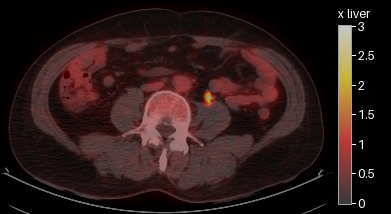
PET/CT with FDG, axial view; fused image.
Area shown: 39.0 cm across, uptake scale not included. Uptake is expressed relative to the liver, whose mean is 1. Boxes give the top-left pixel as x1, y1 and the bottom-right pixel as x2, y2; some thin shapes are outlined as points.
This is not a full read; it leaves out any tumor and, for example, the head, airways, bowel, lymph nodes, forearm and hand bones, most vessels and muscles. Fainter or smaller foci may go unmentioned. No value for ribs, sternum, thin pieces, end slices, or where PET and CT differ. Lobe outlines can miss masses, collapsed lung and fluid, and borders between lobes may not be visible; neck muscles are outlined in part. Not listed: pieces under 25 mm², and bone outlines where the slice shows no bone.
Abdominal level.
Structures:
- Aorta: x1=173 y1=76 x2=191 y2=90; mean uptake 0.7 times the liver's
- Inferior vena cava: x1=146 y1=82 x2=163 y2=89
- Left deep back muscles: x1=170 y1=147 x2=231 y2=187; mean uptake 0.2 times the liver's
- Right deep back muscles: x1=98 y1=139 x2=156 y2=179; mean uptake 0.2 times the liver's
- Left psoas: x1=197 y1=102 x2=228 y2=137; mean uptake 0.2 times the liver's
- Right psoas: x1=113 y1=89 x2=142 y2=128; mean uptake 0.2 times the liver's
- Vertebrae (parts of two levels): outline 161,91 170,91 185,100 189,108 187,131 202,145 187,136 187,151 184,152 180,142 172,136 176,128 164,123 154,126 158,135 150,136 145,144 142,144 139,133 123,136 140,126 148,100 and x1=150 y1=137 x2=157 y2=144 and x1=170 y1=141 x2=181 y2=150 and x1=159 y1=150 x2=166 y2=170; mean uptake 0.6 times the liver's
There is increased uptake outside the named organs at x1=205 y1=94 x2=210 y2=100 (peak over 3 x liver, where the scale ends).